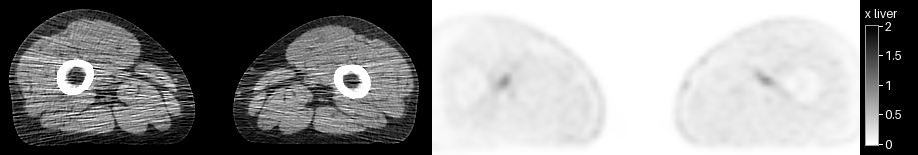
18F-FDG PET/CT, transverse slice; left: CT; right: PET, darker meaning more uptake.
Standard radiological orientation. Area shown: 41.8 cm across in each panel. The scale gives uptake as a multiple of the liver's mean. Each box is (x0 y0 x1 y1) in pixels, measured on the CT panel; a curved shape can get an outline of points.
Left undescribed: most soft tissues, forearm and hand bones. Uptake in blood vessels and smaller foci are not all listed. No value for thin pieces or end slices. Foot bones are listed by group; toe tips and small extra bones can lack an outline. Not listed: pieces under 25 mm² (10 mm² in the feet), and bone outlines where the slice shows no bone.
The slice passes through the thighs.
Outlined structures:
Left femur: (334 64 370 98); about 0.2 x liver
Right femur: (56 59 93 95); about 0.4 x liver